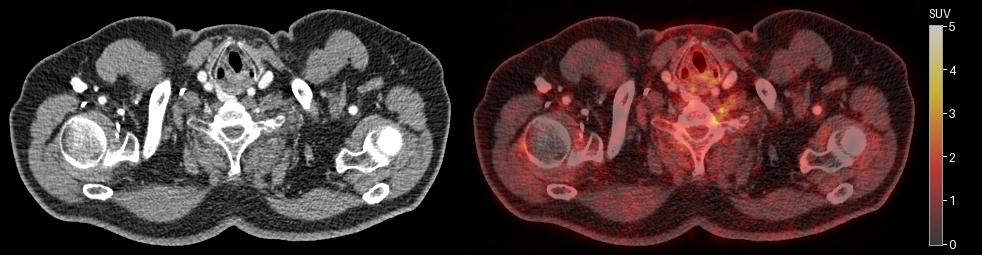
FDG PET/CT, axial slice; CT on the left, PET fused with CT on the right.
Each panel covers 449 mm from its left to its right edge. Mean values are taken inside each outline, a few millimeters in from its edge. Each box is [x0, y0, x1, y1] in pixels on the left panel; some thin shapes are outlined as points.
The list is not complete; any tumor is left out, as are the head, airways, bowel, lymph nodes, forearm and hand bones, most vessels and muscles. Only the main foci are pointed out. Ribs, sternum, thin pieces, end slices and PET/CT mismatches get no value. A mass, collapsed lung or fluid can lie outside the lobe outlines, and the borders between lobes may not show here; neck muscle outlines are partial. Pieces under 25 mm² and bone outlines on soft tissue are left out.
Lower neck.
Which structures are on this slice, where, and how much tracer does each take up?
Structures:
Left paraspinal muscles (part): [244, 145, 272, 179]; mean SUV 1.0
Right paraspinal muscles (part): [194, 142, 224, 175]; mean SUV 1.2
Left clavicle: [292, 78, 311, 110]; mean SUV 0.9
Right clavicle: [140, 80, 170, 158]; mean SUV 0.9
Left humerus: [375, 124, 403, 158]
Right humerus: [60, 116, 107, 170]; mean SUV 0.5
Left scapula: [336, 129, 390, 172] and [363, 183, 388, 203]; mean SUV 0.6
Right scapula: [99, 134, 139, 167] and [83, 183, 111, 199]; mean SUV 0.9
Cervical vertebrae (parts of two levels): [218, 102, 244, 114] and outline 242,111 254,124 267,122 274,127 270,132 259,131 239,156 239,172 229,175 231,159 225,148 207,133 188,124 188,119 211,124 217,116 223,121 233,121 245,115; mean SUV 1.6